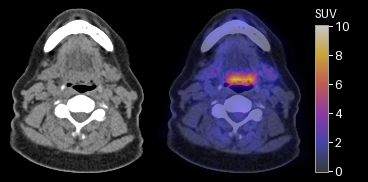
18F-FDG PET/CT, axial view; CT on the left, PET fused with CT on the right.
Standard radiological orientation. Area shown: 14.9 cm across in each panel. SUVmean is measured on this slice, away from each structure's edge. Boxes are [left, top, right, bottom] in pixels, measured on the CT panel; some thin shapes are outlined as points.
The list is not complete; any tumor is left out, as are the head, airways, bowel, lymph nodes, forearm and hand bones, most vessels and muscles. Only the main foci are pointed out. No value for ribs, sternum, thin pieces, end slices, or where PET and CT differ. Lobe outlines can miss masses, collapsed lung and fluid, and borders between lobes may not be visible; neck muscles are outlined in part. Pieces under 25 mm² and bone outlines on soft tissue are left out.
Level of the middle cervical spine.
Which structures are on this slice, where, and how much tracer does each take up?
[{"structure": "cervical vertebrae (parts of two levels)", "location": "[70, 96, 93, 110] and outline 68,102 73,110 67,106 67,112 70,118 77,123 89,119 96,110 103,110 104,115 101,118 90,119 77,130 76,125 67,116 56,115 57,105 61,103 66,107"}]
A focus of increased uptake lies at the level of the middle of the neck, near the midline, in front of the spine, at [68, 72, 100, 86]; peak SUV 8.8 in this picture.